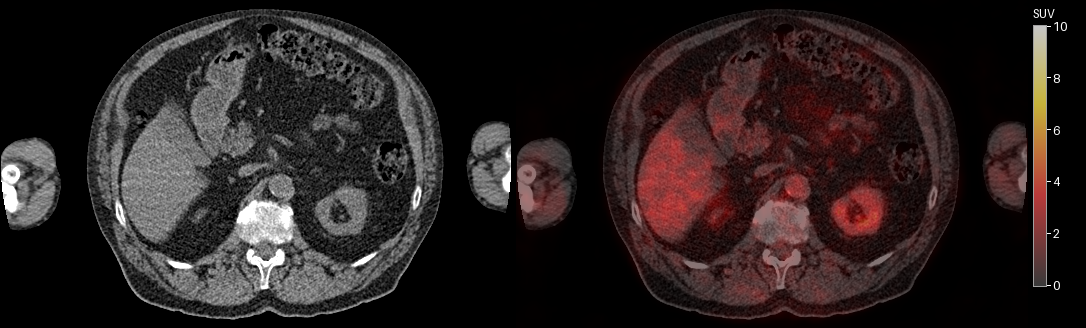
FDG PET/CT, axial slice; left: CT; right: fused PET/CT.
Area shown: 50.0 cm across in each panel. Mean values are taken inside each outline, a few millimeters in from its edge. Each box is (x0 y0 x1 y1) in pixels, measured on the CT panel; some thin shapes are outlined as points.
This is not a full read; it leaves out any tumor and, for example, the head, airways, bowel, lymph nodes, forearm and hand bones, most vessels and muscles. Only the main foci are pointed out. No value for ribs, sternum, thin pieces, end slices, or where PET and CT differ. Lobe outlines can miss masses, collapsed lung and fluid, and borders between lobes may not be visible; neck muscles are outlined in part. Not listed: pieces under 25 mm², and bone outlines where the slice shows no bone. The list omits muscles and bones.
Abdominal level.
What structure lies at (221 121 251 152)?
Pancreas, SUVmean 1.4.
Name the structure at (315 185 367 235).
Left kidney, SUVmean 3.0.
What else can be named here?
Stomach: (191 45 253 126); SUVmean 0.9
Right kidney: (194 207 207 220)
Inferior vena cava: (238 164 257 175)
Portal and splenic vein: (232 138 254 154) and (274 135 291 146)
Aorta: (269 173 294 198); SUVmean 2.3
Liver: (121 107 207 241); SUVmean 2.5
Gallbladder: (163 116 200 160); SUVmean 1.0
Increased uptake in or close to the left kidney lies at (343 220 352 224); peak SUV 4.3 in this picture.